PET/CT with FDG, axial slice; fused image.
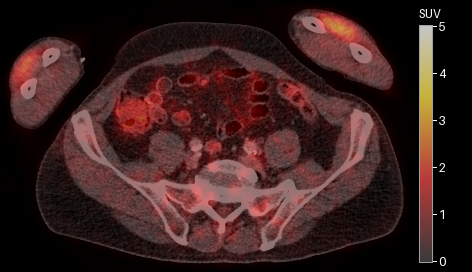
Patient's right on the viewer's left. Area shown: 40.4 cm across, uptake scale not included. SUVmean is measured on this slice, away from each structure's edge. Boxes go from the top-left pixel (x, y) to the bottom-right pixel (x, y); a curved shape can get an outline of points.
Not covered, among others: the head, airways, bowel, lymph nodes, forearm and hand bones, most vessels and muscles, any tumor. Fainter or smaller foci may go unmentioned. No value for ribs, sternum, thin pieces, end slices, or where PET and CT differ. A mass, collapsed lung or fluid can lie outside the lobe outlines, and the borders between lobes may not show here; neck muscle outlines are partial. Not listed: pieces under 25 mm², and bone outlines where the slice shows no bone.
The slice passes through the pelvis.
Left iliac artery at (244, 141) to (259, 153). Right iliac artery: (189, 138) to (202, 150). Left iliac vein at (240, 154) to (263, 170). Right iliac vein at (184, 152) to (197, 167). Left deep back muscles, (227, 221) to (257, 251), SUVmean 0.6. Right deep back muscles (190, 218) to (215, 250): SUVmean 0.6. The left gluteus maximus is at (284, 226) to (312, 242). Right gluteus maximus outline (115, 214) (152, 226) (165, 235) (165, 242) (153, 242) (118, 224) (112, 217): SUVmean 0.3. The left gluteus medius is at outline (373, 141) (377, 148) (377, 165) (365, 187) (325, 216) (290, 227) (293, 218) (321, 192) (357, 167), SUVmean 0.4. Right gluteus medius, outline (69, 146) (121, 186) (148, 201) (157, 212) (157, 222) (147, 222) (116, 210) (81, 190) (67, 167) (66, 149), SUVmean 0.6. Left iliacus, outline (343, 126) (349, 131) (349, 150) (345, 159) (322, 179) (305, 185) (296, 182) (290, 172) (301, 164) (309, 160) (321, 164) (329, 162), SUVmean 0.6. Left psoas, (264, 131) to (299, 165), SUVmean 0.6. The right iliopsoas is at (98, 132) to (183, 179), SUVmean 0.5. Left ilium outline (353, 109) (366, 112) (372, 121) (362, 157) (298, 208) (286, 221) (279, 239) (271, 248) (263, 250) (261, 229) (275, 216) (289, 193) (290, 183) (298, 191) (314, 188) (346, 159) (350, 150): SUVmean 0.8. Right ilium, outline (83, 109) (91, 118) (98, 147) (119, 171) (143, 183) (160, 181) (160, 190) (166, 200) (188, 225) (186, 244) (180, 244) (170, 236) (163, 218) (145, 194) (86, 153) (72, 122) (73, 115), SUVmean 0.7. Sacrum, (161, 177) to (289, 234), SUVmean 0.9. Vertebra at (209, 160) to (255, 180).